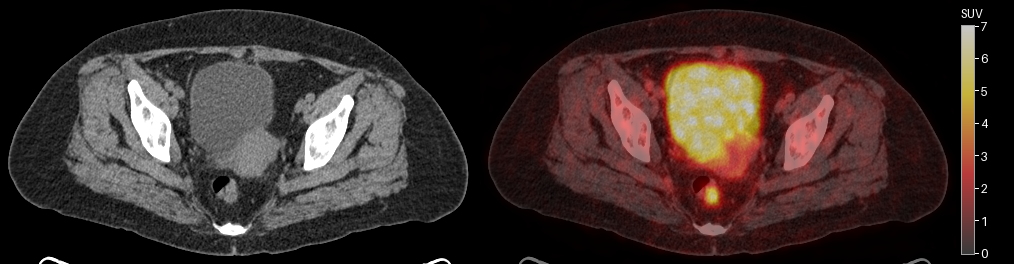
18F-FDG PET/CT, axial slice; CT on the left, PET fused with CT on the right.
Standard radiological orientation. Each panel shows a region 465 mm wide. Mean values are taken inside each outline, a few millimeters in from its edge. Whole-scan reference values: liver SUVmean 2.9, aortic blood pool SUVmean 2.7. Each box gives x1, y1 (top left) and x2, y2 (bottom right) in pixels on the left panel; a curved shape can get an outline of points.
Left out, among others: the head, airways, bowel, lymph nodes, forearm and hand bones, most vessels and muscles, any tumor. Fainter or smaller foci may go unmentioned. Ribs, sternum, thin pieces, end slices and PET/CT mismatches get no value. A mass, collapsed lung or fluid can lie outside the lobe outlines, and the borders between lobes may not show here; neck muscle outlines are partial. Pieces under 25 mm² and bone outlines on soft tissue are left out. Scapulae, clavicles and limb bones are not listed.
The slice passes through the pelvis.
Anatomy and uptake:
- Left iliac artery: x1=306 y1=92 x2=314 y2=100
- Right iliac artery: x1=164 y1=80 x2=174 y2=89
- Left iliac vein: x1=295 y1=98 x2=306 y2=112
- Right iliac vein: x1=173 y1=87 x2=185 y2=99
- Left gluteus maximus: x1=267 y1=167 x2=402 y2=226; SUVmean 0.7
- Right gluteus maximus: outline 75,136 85,141 98,160 122,167 168,190 199,213 199,222 166,219 129,200 81,182 70,168 70,146; SUVmean 0.6
- Left gluteus medius: x1=332 y1=96 x2=397 y2=177; SUVmean 0.8
- Right gluteus medius: x1=79 y1=80 x2=122 y2=157; SUVmean 0.9
- Left gluteus minimus: outline 369,93 379,96 379,99 369,113 368,123 348,154 335,163 352,126 358,101; SUVmean 1.1
- Right gluteus minimus: outline 110,75 117,76 122,84 126,115 143,151 126,142 123,130 110,111; SUVmean 1.1
- Left iliopsoas: x1=303 y1=75 x2=359 y2=120; SUVmean 1.0
- Right iliopsoas: outline 126,63 140,67 168,89 174,100 171,114 161,111 147,97 127,74; SUVmean 1.0
- Left hip bone: x1=304 y1=95 x2=352 y2=169; SUVmean 1.7
- Right hip bone: x1=127 y1=81 x2=171 y2=162; SUVmean 1.6
- Coccyx or lowest sacrum: x1=218 y1=223 x2=246 y2=234
There is increased uptake at x1=186 y1=65 x2=280 y2=161 and x1=227 y1=189 x2=237 y2=202 (brightest of these: peak above SUV 7, the top of the scale).